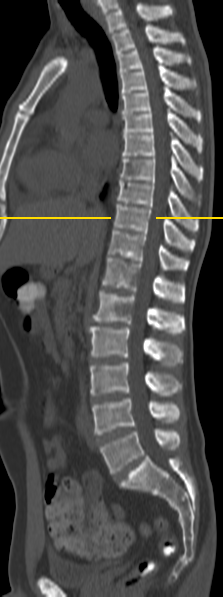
The yellow line on this side view shows where the following axial slice lies.
The line crosses the T10 vertebral body.
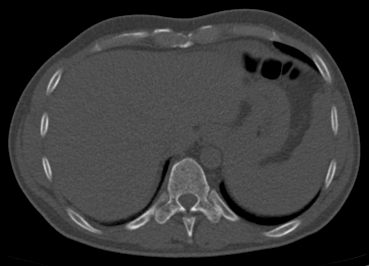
Transverse CT slice, bone window.
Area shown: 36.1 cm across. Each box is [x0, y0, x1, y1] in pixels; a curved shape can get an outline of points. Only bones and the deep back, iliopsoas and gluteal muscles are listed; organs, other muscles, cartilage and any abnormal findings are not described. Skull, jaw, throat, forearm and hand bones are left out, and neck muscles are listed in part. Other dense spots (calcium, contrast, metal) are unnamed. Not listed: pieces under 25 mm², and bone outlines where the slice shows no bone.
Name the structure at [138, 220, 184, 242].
Right deep back muscles.
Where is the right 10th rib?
Outline 163,194 166,194 165,201 159,204 154,214 145,223 137,228 125,228 128,223 134,221 156,204.
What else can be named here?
Left 9th rib: [265, 220, 300, 236]
T10 vertebra: [155, 158, 220, 223]
Right 6th rib: [47, 69, 61, 92]
Left 6th rib: [312, 53, 329, 79]
Left 5th rib: [270, 32, 277, 39]
Sternum: [179, 39, 193, 47]
Right 8th rib: [42, 157, 50, 179]
Left 10th rib: outline 212,191 216,193 238,220 227,219 221,214 210,200 209,196
Part of T9: [184, 217, 194, 236]
Right 9th rib: [65, 207, 100, 233]
Left deep back muscles: [195, 220, 249, 245]
Left 8th rib: [325, 160, 335, 186]
Right 7th rib: [41, 112, 47, 136]
Left 7th rib: [332, 106, 337, 132]